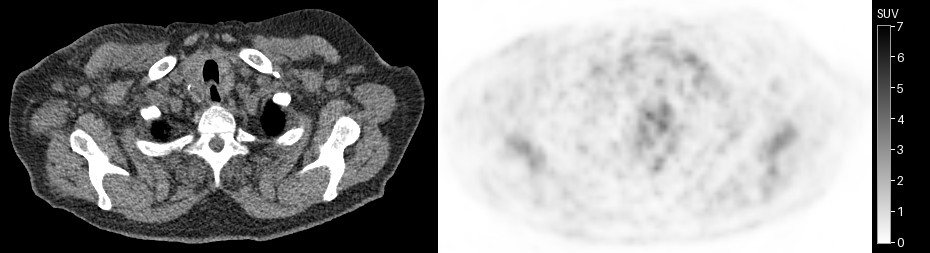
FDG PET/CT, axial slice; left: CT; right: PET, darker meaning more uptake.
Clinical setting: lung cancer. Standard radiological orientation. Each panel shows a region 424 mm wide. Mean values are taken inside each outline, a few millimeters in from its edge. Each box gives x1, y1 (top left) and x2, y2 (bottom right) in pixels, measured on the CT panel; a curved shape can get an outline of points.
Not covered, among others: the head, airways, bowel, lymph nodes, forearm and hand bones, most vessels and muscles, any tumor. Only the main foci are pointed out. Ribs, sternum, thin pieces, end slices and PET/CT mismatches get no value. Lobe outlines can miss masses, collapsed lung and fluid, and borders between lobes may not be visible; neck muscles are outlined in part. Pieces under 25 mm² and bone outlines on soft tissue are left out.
The slice passes through the thoracic inlet.
[{"structure": "left upper lobe", "location": "x1=263 y1=104 x2=283 y2=132"}, {"structure": "right upper lobe", "location": "x1=154 y1=124 x2=163 y2=135"}, {"structure": "left thyroid lobe", "location": "x1=209 y1=52 x2=232 y2=93", "uptake": "SUVmean 1.2"}, {"structure": "right thyroid lobe", "location": "x1=184 y1=53 x2=208 y2=83", "uptake": "SUVmean 1.5"}, {"structure": "left deep back muscles", "location": "x1=223 y1=158 x2=251 y2=189", "uptake": "SUVmean 0.5"}, {"structure": "right deep back muscles", "location": "x1=177 y1=156 x2=211 y2=191", "uptake": "SUVmean 0.7"}, {"structure": "left clavicle", "location": "x1=238 y1=48 x2=272 y2=72", "uptake": "SUVmean 2.3"}, {"structure": "right clavicle", "location": "x1=149 y1=56 x2=176 y2=79", "uptake": "SUVmean 1.7"}, {"structure": "left scapula", "location": "outline 342,117 352,118 359,133 343,150 344,169 334,197 324,200 329,174 322,168 300,171 303,165 306,168 318,159 320,148", "uptake": "SUVmean 2.0"}, {"structure": "right scapula", "location": "outline 78,130 93,140 111,164 135,175 109,174 104,177 102,185 111,203 109,209 99,205 88,161 71,146 71,136", "uptake": "SUVmean 1.9"}, {"structure": "vertebrae (parts of two levels)", "location": "x1=198 y1=106 x2=234 y2=132 and outline 226,133 231,133 248,152 230,155 217,173 217,183 214,167 205,157 196,152 186,154 183,150 193,146 201,136 213,135 206,145 212,152 219,153 226,143 221,135", "uptake": "SUVmean 2.4"}, {"structure": "right ribs", "location": "x1=141 y1=107 x2=160 y2=118 and x1=138 y1=134 x2=194 y2=155"}, {"structure": "left ribs", "location": "x1=274 y1=93 x2=290 y2=105 and x1=235 y1=128 x2=252 y2=140 and x1=277 y1=129 x2=302 y2=145"}]